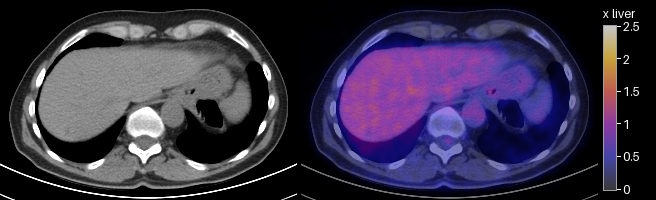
18F-FDG PET/CT, transverse slice; left: CT; right: fused PET/CT.
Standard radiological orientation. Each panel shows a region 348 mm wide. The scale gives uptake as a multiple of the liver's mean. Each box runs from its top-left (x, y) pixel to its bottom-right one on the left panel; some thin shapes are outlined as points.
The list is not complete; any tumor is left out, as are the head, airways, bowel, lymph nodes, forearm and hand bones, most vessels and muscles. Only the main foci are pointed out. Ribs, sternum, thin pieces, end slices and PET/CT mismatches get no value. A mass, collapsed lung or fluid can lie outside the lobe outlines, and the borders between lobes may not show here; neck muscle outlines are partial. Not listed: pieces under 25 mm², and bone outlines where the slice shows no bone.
Level of the lung bases and upper abdomen.
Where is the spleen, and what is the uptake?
At (220, 84) to (249, 121); mean uptake 0.6 times the liver's.
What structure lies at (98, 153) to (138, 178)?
Right deep back muscles, mean uptake 0.4 times the liver's.
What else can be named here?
Right middle lobe: (68, 34) to (121, 48)
Aorta: (161, 101) to (184, 127); mean uptake 0.8 times the liver's
Right ribs: (61, 32) to (81, 51) and (36, 70) to (44, 87) and (29, 102) to (34, 115) and (33, 124) to (39, 137) and (47, 150) to (61, 161) and (87, 159) to (103, 168)
Right lower lobe: outline (121, 119) (124, 119) (123, 124) (110, 150) (92, 161) (75, 161) (54, 152) (45, 141) (38, 125) (38, 120) (49, 135) (62, 143) (83, 145) (105, 134) and (56, 49) to (69, 60); mean uptake 0.6 times the liver's
Left ribs: (229, 30) to (248, 48) and (263, 65) to (270, 80) and (268, 95) to (273, 108) and (258, 121) to (265, 134) and (230, 150) to (247, 161) and (187, 161) to (205, 169)
Liver: (39, 47) to (203, 141); mean uptake on this slice 1.0 times the whole liver's mean
Inferior vena cava: (130, 93) to (143, 101)
Stomach: (179, 66) to (231, 101); mean uptake 0.7 times the liver's
Left lower lobe: outline (250, 63) (260, 66) (267, 89) (266, 110) (251, 142) (242, 150) (215, 162) (199, 161) (185, 155) (177, 144) (177, 138) (188, 128) (186, 113) (209, 135) (228, 133) (248, 118) (253, 109) (254, 97) (248, 69) and (216, 110) to (221, 124); mean uptake 0.3 times the liver's
Left deep back muscles: (148, 155) to (196, 178); mean uptake 0.3 times the liver's
Vertebrae (parts of two levels): (130, 107) to (161, 124) and (129, 147) to (160, 162)